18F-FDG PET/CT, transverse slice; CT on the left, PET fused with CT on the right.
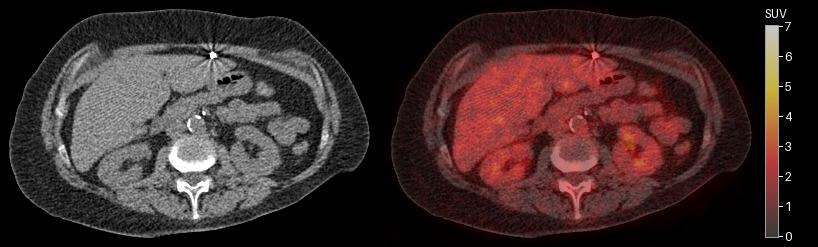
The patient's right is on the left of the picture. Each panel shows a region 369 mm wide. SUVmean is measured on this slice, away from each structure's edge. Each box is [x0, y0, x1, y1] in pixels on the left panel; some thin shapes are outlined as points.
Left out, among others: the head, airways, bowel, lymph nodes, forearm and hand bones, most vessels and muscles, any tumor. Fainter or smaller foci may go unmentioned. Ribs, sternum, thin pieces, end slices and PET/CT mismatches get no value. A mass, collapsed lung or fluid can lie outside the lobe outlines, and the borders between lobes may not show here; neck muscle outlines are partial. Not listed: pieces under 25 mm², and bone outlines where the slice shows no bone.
Abdominal level.
[{"structure": "left kidney", "location": "[231, 126, 279, 174]", "uptake": "SUVmean 2.2, similar to the liver"}, {"structure": "right kidney", "location": "[97, 143, 148, 185]", "uptake": "SUVmean 2.4, similar to the liver"}, {"structure": "liver", "location": "[71, 55, 233, 171]", "uptake": "SUVmean 2.2"}, {"structure": "pancreas", "location": "[169, 92, 221, 116]", "uptake": "SUVmean 1.6, below the liver"}, {"structure": "stomach", "location": "[208, 70, 250, 96]", "uptake": "SUVmean 1.6, below the liver"}, {"structure": "aorta", "location": "[186, 115, 205, 132]", "uptake": "SUVmean 1.7, below the liver"}, {"structure": "inferior vena cava", "location": "[165, 123, 184, 134]"}, {"structure": "left deep back muscles", "location": "[202, 184, 264, 217]", "uptake": "SUVmean 0.7"}, {"structure": "right deep back muscles", "location": "[122, 190, 190, 217]", "uptake": "SUVmean 0.8"}, {"structure": "left psoas", "location": "[219, 147, 235, 174]"}, {"structure": "right psoas", "location": "[154, 149, 165, 179]"}, {"structure": "vertebra", "location": "outline 172,150 175,150 175,156 186,164 202,164 209,160 213,160 213,163 205,169 180,171 169,160 and outline 179,183 187,183 191,187 195,187 199,183 207,183 207,191 202,191 196,198 198,217 194,217 192,214 191,197 185,191 179,191 177,188"}, {"structure": "right rib", "location": "[59, 146, 68, 162]"}]